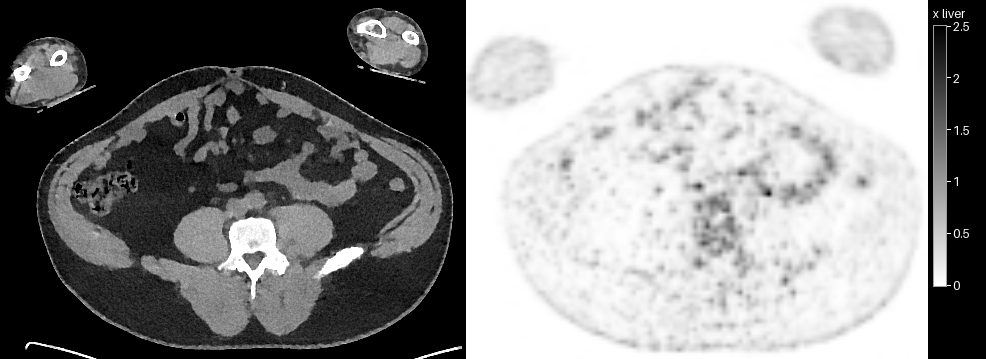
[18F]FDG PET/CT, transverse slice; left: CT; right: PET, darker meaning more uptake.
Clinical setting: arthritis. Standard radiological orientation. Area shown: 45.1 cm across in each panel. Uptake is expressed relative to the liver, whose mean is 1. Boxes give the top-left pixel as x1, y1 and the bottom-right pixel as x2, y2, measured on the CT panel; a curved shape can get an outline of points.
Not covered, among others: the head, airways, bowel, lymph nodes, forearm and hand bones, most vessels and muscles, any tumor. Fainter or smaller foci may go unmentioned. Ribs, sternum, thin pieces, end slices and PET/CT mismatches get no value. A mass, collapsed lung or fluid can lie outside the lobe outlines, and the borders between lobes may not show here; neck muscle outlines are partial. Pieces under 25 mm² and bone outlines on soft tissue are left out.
Lower abdomen, at the iliac crests.
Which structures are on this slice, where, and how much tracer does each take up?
Aorta: x1=250 y1=194 x2=261 y2=207. Inferior vena cava, x1=227 y1=199 x2=246 y2=216, mean uptake 0.9 times the liver's. Left deep back muscles, x1=258 y1=267 x2=317 y2=329, mean uptake 0.2 times the liver's. The right deep back muscles are at x1=186 y1=273 x2=248 y2=331, mean uptake 0.2 times the liver's. Left psoas x1=274 y1=206 x2=328 y2=252: mean uptake 0.2 times the liver's. The right psoas is at x1=178 y1=209 x2=227 y2=259, mean uptake 0.2 times the liver's. The left ilium is at outline 355,246 361,246 364,253 344,267 315,279 316,272 325,261. Vertebra, x1=219 y1=218 x2=287 y2=297, mean uptake 0.9 times the liver's.